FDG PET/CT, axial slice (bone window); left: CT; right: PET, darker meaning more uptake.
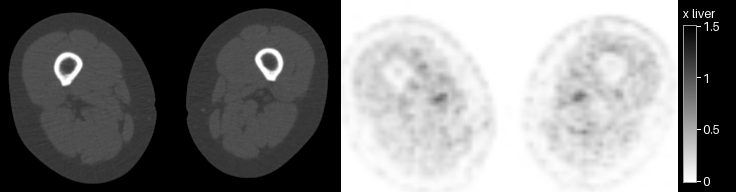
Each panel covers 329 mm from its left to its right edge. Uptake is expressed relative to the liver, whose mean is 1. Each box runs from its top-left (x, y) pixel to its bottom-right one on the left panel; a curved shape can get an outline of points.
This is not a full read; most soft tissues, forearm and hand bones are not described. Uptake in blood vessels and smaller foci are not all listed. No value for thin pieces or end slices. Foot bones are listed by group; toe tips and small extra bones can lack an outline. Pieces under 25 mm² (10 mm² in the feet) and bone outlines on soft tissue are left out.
The slice passes through the thighs.
| Structure | Location | Uptake |
|---|---|---|
| left femur | (254, 46) to (283, 81) | mean uptake 0.1 times the liver's |
| right femur | (53, 51) to (82, 86) | mean uptake 0.2 times the liver's |